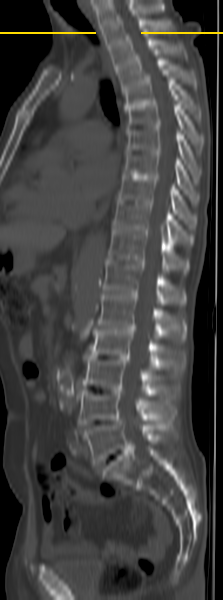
The yellow line on this side view shows where the following axial slice lies.
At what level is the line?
The line runs through the body of T2.
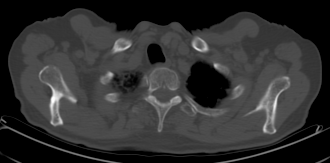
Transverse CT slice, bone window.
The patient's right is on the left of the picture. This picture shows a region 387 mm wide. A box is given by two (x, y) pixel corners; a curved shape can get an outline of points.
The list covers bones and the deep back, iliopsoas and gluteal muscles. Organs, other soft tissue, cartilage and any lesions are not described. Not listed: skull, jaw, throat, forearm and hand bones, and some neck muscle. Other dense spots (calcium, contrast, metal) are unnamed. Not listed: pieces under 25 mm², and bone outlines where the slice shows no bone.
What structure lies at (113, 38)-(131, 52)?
Right clavicle.
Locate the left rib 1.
At (214, 63)-(228, 73).
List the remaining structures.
Right scapula: (39, 65)-(76, 125)
Left paraspinal muscles: (167, 109)-(191, 130)
Left rib 2: (231, 85)-(243, 98)
T2: (149, 68)-(178, 93) and outline (149, 95) (161, 103) (179, 101) (168, 109) (159, 131) (158, 113) (155, 107) (144, 98) (144, 96)
Left scapula: outline (280, 76) (288, 77) (290, 84) (277, 98) (275, 131) (267, 133) (262, 129) (265, 115) (261, 111) (249, 113) (257, 106) (269, 84)
Left rib 3: outline (187, 97) (200, 107) (224, 111) (217, 115) (208, 115) (195, 111)
Right rib 2: (105, 93)-(119, 101)
Part of T3: (181, 103)-(194, 115) and (171, 96)-(180, 100)
Right rib 1: (100, 72)-(113, 83)
Right paraspinal muscles: (130, 104)-(155, 127)
Left clavicle: (191, 37)-(208, 51)